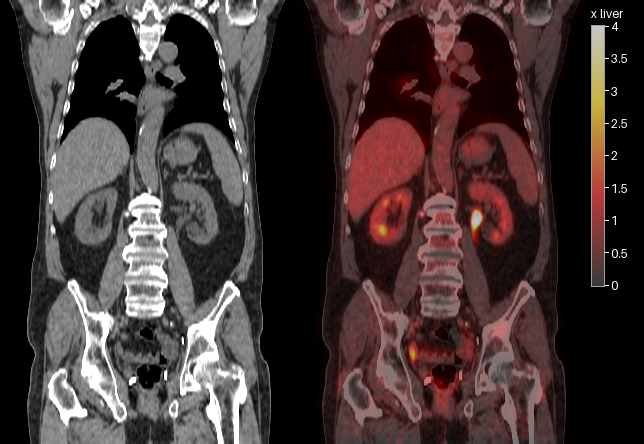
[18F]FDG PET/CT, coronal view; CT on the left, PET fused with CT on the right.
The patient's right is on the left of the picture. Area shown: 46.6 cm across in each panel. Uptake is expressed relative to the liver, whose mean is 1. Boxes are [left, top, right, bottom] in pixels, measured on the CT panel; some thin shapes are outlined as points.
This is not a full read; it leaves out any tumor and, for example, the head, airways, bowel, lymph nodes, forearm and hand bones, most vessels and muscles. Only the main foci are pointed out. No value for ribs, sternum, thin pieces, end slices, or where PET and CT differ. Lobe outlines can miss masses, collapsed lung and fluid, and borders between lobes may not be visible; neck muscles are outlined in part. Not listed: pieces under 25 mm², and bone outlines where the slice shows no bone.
The plane lies in the middle of the trunk.
On this slice:
- Left adrenal gland: [164, 169, 168, 177]
- Left kidney: [174, 181, 217, 243]; mean uptake 1.1 times the liver's
- Right kidney: [75, 188, 116, 243]; mean uptake 1.4 times the liver's
- Liver: [54, 119, 129, 221]; here 1.1 times the whole liver's mean
- Left lower lobe: [164, 94, 233, 140]; mean uptake 0.3 times the liver's
- Right lower lobe: [62, 63, 144, 149]; mean uptake 0.4 times the liver's
- Right middle lobe: [75, 75, 96, 83]
- Left upper lobe: [165, 16, 222, 102]; mean uptake 0.2 times the liver's
- Right upper lobe: [77, 16, 139, 74]; mean uptake 0.2 times the liver's
- Spleen: outline 191,122 206,122 207,125 211,125 227,141 231,152 234,153 242,184 242,199 237,205 234,202 229,202 226,194 223,193 221,178 218,177 213,168 212,156 204,134 198,133 197,130 182,130 184,125 190,125; mean uptake 0.6 times the liver's
- Stomach: [163, 138, 197, 165]; mean uptake 0.8 times the liver's
- Left atrium: [150, 94, 159, 102]
- Aorta: [137, 106, 163, 190] and [158, 41, 177, 58]; mean uptake 0.7 times the liver's
- Portal and splenic vein: [192, 172, 197, 177]
- Pulmonary artery: [166, 66, 183, 80]; mean uptake 0.6 times the liver's
- Left deep back muscles: [155, 0, 168, 5]
- Right deep back muscles: [126, 0, 143, 8]; mean uptake 0.6 times the liver's
- Left gluteus medius: [225, 297, 250, 362]; mean uptake 0.3 times the liver's
- Right gluteus medius: [46, 291, 77, 371]; mean uptake 0.4 times the liver's
- Left gluteus minimus: [215, 316, 230, 365]
- Right gluteus minimus: outline 81,331 83,331 84,343 80,365 76,371 73,371 72,366 75,362 76,356 78,355
- Left iliopsoas: outline 170,235 175,238 190,281 193,309 198,310 205,300 215,297 216,294 218,297 215,309 202,321 198,321 197,324 187,324 170,290 168,271 168,241; mean uptake 0.3 times the liver's
- Right psoas: [89, 225, 126, 309]; mean uptake 0.3 times the liver's
- Left ilium and acetabulum: outline 226,281 231,281 231,284 237,288 239,293 238,296 233,297 231,302 226,303 223,312 220,313 217,319 213,335 217,350 216,362 207,362 206,365 200,365 196,369 198,390 187,390 186,393 180,393 180,378 188,349 188,328 191,325 196,325 197,322 201,322 202,319 206,319 213,312 224,290; mean uptake 0.4 times the liver's
- Left inferior pubic (ischiopubic) ramus and ischium: [169, 400, 177, 415]
- Right ilium, acetabulum and ischium: outline 68,281 75,281 89,313 103,313 106,316 108,330 104,341 104,349 107,362 113,372 119,402 123,403 126,413 122,421 117,421 114,418 114,413 102,394 97,393 93,387 90,387 89,381 82,371 86,331 77,303 67,287; mean uptake 0.4 times the liver's
- Sacrum: [126, 303, 163, 315] and [108, 316, 112, 324]; mean uptake 0.3 times the liver's
- Left clavicle: [195, 0, 206, 8]
- Right clavicle: [84, 0, 98, 8]
- Left femur: [194, 360, 246, 443]; mean uptake 0.3 times the liver's
- Right femur: [49, 369, 85, 424]; mean uptake 0.2 times the liver's
- Left humerus: [225, 0, 256, 24]; mean uptake 0.1 times the liver's
- Right humerus: [39, 0, 69, 24]; mean uptake 0.2 times the liver's
- Left scapula: [209, 3, 218, 12]
- Right scapula: [53, 9, 73, 33] and [79, 3, 90, 18]; mean uptake 0.5 times the liver's
- Vertebrae (parts of 9 levels): [143, 0, 157, 12] and [126, 6, 146, 21] and outline 164,6 172,6 172,8 169,9 169,15 166,15 165,18 159,19 157,24 160,25 160,27 152,27 152,25 156,25 158,21 158,19 155,18 154,13 160,13 and [140, 25, 160, 46] and [141, 44, 155, 58] and [130, 194, 160, 205] and [130, 209, 163, 227] and [127, 231, 165, 252] and [127, 256, 165, 277] and [125, 281, 165, 299]; mean uptake 0.6 times the liver's
- Right ribs: [85, 22, 97, 33] and [133, 25, 138, 33] and [76, 41, 83, 52] and [71, 63, 77, 74] and [68, 81, 73, 93] and [63, 103, 69, 115] and [57, 125, 63, 137] and [51, 153, 55, 168] and [49, 194, 51, 202] and [51, 225, 54, 234]
- Left ribs: outline 174,3 177,3 178,6 182,6 183,9 191,9 192,13 198,13 206,22 207,27 201,24 200,21 196,21 195,18 191,18 190,15 185,15 184,12 173,12 and [162, 25, 164, 33] and [215, 41, 220, 52] and [219, 59, 224, 71] and [221, 81, 226, 90] and [224, 100, 229, 112] and [229, 119, 235, 130] and [235, 141, 241, 152] and [243, 172, 247, 183] and [244, 206, 247, 215]
On PET there is increased uptake at [176, 209, 187, 230], in or next to the left kidney (peak above 4 times the liver's mean, the top of the scale). On PET there is increased uptake at [84, 225, 91, 234] and [90, 200, 91, 205], in or next to the right kidney (highest among them: peak uptake 3.0 times the liver's mean).
There is also increased uptake at [115, 347, 119, 359] (peak uptake 3.0 times the liver's mean), outside the named organs.